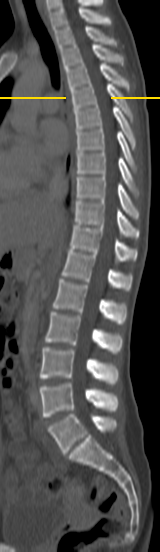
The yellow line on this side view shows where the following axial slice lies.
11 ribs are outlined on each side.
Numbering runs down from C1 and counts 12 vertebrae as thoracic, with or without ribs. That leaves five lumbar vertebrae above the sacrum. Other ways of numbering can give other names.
The line runs through the body of T5.
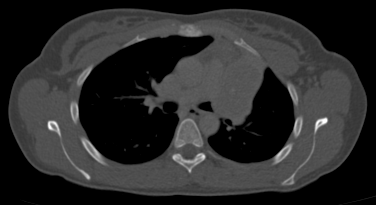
Transverse CT slice, bone window.
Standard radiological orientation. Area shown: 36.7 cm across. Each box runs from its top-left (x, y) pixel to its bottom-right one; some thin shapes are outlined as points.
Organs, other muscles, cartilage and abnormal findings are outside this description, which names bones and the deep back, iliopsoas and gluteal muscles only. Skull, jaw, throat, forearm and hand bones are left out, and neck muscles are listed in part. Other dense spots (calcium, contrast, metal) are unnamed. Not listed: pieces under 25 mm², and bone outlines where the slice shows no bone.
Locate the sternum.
At (178, 24) to (201, 35).
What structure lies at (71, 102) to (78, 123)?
Right 4th rib.
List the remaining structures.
Right 5th rib: (82, 138) to (107, 164)
Left 3rd rib: (288, 84) to (296, 104)
Left scapula: outline (320, 117) (326, 117) (327, 122) (315, 134) (313, 152) (298, 169) (293, 182) (284, 184) (283, 182) (309, 155) (313, 143) (314, 124) (316, 118)
Left 2nd rib: (234, 39) to (256, 53)
Left 5th rib: (273, 144) to (290, 164)
Right 2nd rib: (124, 36) to (144, 46)
Right deep back muscles: (153, 162) to (186, 183)
Left deep back muscles: (194, 162) to (226, 181)
T5 vertebra: (174, 119) to (203, 147) and (173, 154) to (204, 170)
Right scapula: (47, 120) to (89, 178)
Left 4th rib: (293, 118) to (301, 137)
Right 3rd rib: (77, 67) to (92, 86)